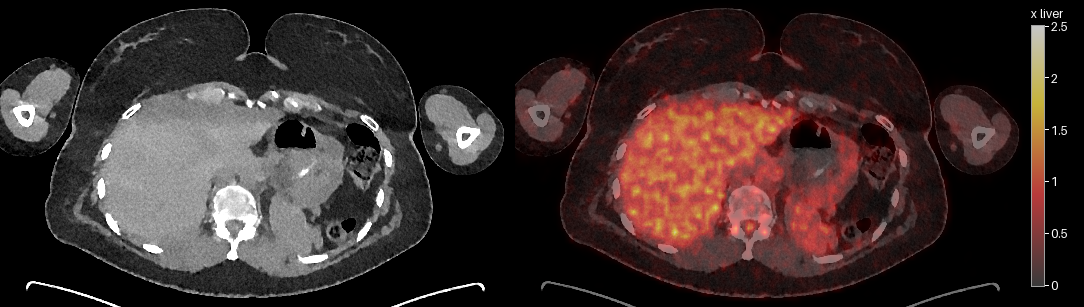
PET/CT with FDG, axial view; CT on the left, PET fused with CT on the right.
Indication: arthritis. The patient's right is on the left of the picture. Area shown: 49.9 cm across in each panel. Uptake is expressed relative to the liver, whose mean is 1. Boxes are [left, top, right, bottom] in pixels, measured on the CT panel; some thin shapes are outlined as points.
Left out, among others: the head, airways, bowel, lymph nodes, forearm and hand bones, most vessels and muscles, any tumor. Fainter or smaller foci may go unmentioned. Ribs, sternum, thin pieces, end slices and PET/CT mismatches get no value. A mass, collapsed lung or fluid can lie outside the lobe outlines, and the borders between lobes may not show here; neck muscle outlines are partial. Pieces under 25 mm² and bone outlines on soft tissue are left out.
The slice passes through the abdomen.
The liver is at [106, 97, 281, 242], mean uptake on this slice 1.1 times the whole liver's mean. Spleen, [270, 197, 312, 253], mean uptake 0.8 times the liver's. Stomach, [269, 119, 343, 207], mean uptake 0.3 times the liver's. Aorta [238, 162, 263, 185]: mean uptake 0.8 times the liver's. The inferior vena cava is at [209, 163, 229, 177]. Left deep back muscles, [240, 240, 293, 272], mean uptake 0.2 times the liver's. Right deep back muscles [169, 237, 227, 266]: mean uptake 0.2 times the liver's. Left humerus, [456, 125, 479, 148], mean uptake 0.1 times the liver's. The right humerus is at [14, 103, 34, 125], mean uptake 0.1 times the liver's. The vertebrae (parts of two levels) are at [213, 186, 257, 234] and [239, 235, 246, 239] and [227, 240, 237, 259], mean uptake 0.6 times the liver's. Right ribs at [123, 104, 139, 119] and [101, 144, 110, 159] and [98, 178, 103, 197] and [106, 213, 119, 234] and [143, 244, 162, 252]. Left ribs: [361, 115, 377, 129] and [385, 150, 391, 166] and [377, 190, 382, 206] and [357, 223, 370, 240] and [298, 255, 327, 262].